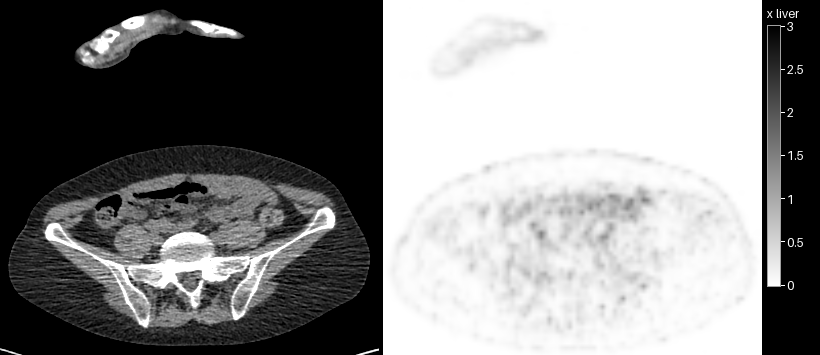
FDG PET/CT, transverse slice; CT on the left, PET in inverted gray scale on the right.
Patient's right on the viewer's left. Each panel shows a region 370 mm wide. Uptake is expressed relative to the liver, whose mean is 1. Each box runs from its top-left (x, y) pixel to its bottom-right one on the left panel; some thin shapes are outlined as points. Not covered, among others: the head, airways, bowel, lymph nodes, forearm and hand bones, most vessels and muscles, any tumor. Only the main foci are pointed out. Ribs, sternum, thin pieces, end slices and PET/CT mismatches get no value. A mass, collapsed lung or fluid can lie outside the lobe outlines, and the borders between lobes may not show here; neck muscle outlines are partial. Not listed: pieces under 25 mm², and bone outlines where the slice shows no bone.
Pelvis.
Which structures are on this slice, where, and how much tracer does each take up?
Structures:
- Left iliac artery: (221, 221) to (229, 229)
- Right iliac artery: (147, 221) to (158, 235)
- Left iliac vein: (210, 230) to (224, 243)
- Right iliac vein: (151, 235) to (161, 245)
- Left deep back muscles: (199, 292) to (227, 322); mean uptake 0.2 times the liver's
- Right deep back muscles: (153, 293) to (187, 325); mean uptake 0.2 times the liver's
- Left gluteus maximus: (257, 289) to (270, 300)
- Right gluteus maximus: (104, 293) to (126, 311)
- Left gluteus medius: outline (316, 232) (323, 232) (320, 240) (288, 265) (269, 288) (259, 292) (274, 256); mean uptake 0.2 times the liver's
- Right gluteus medius: outline (57, 246) (69, 247) (98, 262) (115, 279) (121, 294) (114, 294) (74, 265) (57, 251); mean uptake 0.2 times the liver's
- Left iliopsoas: (224, 221) to (284, 254); mean uptake 0.3 times the liver's
- Right iliopsoas: (79, 226) to (149, 263); mean uptake 0.3 times the liver's
- Left ilium: outline (324, 207) (332, 212) (332, 228) (311, 232) (273, 255) (261, 273) (244, 314) (234, 318) (231, 296) (247, 277) (251, 259) (300, 235) (318, 210); mean uptake 0.3 times the liver's
- Right ilium: outline (51, 222) (58, 224) (79, 246) (123, 266) (129, 282) (146, 296) (149, 303) (146, 326) (137, 320) (109, 268) (86, 252) (48, 240) (45, 232); mean uptake 0.3 times the liver's
- Sacrum: (128, 255) to (249, 291) and (187, 281) to (201, 306); mean uptake 0.4 times the liver's
- Vertebra: (161, 232) to (209, 252)